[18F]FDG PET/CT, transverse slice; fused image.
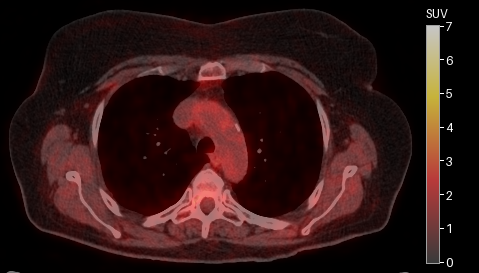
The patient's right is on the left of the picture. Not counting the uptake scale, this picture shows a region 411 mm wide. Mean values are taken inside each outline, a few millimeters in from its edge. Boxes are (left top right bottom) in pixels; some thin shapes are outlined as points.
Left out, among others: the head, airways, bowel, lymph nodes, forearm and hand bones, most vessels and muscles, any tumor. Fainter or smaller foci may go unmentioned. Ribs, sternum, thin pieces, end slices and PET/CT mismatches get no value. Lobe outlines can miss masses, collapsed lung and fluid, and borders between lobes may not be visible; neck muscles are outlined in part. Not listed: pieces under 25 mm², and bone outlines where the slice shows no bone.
Thoracic level.
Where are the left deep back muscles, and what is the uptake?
At (210 220 246 239); SUVmean 1.1.
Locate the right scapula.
Outline 69,171 76,171 79,174 84,200 103,222 119,232 118,237 99,221 82,202 78,185 66,177.
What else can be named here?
Sternum: (197 63 225 80)
Left scapula: outline 350,165 355,166 356,170 345,180 344,188 336,202 325,214 312,223 307,233 303,233 302,229 314,218 321,215 337,196 341,190 343,171 345,167
Right upper lobe: (98 75 208 213); SUVmean 0.5
Left ribs: (261 64 268 71) and (318 101 328 150) and (307 181 322 208) and outline 226,190 246,210 262,217 285,221 286,225 272,228 244,220 224,202
Right ribs: (139 68 162 76) and (93 103 101 147) and outline 189,188 191,191 189,202 171,218 151,225 144,224 153,215 174,205 and (101 191 121 216)
Vertebrae (parts of two levels): (193 169 222 191) and (172 191 242 225) and (203 221 209 236); SUVmean 1.8
Left lower lobe: (252 211 274 216)
Aorta: (199 103 248 180); SUVmean 1.8
Left upper lobe: (224 72 322 214); SUVmean 0.5
Right deep back muscles: (170 220 200 239); SUVmean 1.2